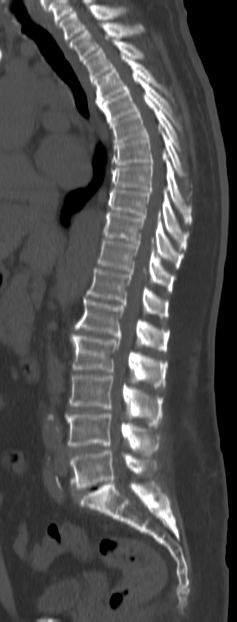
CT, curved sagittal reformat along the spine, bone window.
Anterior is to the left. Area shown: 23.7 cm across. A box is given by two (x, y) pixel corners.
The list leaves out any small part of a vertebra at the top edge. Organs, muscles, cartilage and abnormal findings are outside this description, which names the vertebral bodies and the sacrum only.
Vertebral levels from the top down:
C7: (51, 0)-(70, 17) (cut by the top edge)
T1: (61, 16)-(81, 36)
T2: (72, 34)-(94, 56)
T3: (86, 52)-(108, 77)
T4: (95, 73)-(123, 100)
T5: (102, 94)-(134, 121)
T6: (113, 118)-(145, 142)
T7: (115, 140)-(151, 164)
T8: (113, 168)-(151, 190)
T9: (109, 191)-(148, 215)
T10: (105, 214)-(142, 240)
T11: (99, 241)-(137, 270)
T12: (92, 272)-(130, 300)
L1: (79, 301)-(123, 334)
L2: (74, 336)-(117, 371)
L3: (70, 375)-(112, 407)
L4: (69, 415)-(110, 444)
L5: (72, 451)-(112, 487)
Sacrum and coccyx: (80, 479)-(189, 610)